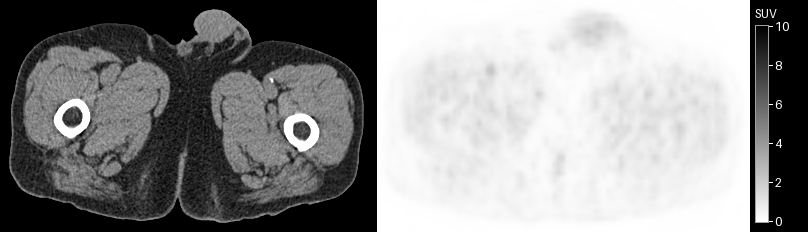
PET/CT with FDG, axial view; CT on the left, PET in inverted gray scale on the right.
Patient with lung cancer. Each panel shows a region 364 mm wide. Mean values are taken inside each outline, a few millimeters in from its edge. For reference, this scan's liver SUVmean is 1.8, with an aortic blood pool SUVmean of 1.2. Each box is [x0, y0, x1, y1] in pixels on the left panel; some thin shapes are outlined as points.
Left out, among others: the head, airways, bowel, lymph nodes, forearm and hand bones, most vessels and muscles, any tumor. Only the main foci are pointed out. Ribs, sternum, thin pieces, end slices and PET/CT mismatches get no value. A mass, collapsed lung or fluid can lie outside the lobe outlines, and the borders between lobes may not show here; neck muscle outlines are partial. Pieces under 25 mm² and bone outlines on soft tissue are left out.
Level of the upper thighs, below the pelvic bones.
The left gluteus maximus is at [263, 163, 314, 196], mean SUV 0.6. Right gluteus maximus, [54, 154, 114, 196], mean SUV 0.7. Left femur [284, 113, 319, 150]: mean SUV 1.0. The right femur is at [54, 99, 89, 138], mean SUV 0.8.